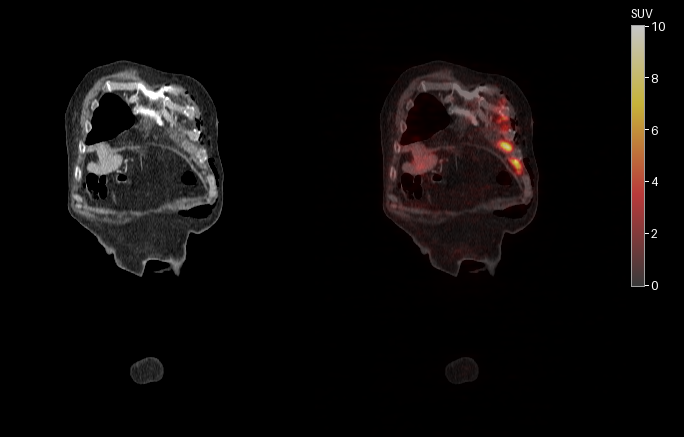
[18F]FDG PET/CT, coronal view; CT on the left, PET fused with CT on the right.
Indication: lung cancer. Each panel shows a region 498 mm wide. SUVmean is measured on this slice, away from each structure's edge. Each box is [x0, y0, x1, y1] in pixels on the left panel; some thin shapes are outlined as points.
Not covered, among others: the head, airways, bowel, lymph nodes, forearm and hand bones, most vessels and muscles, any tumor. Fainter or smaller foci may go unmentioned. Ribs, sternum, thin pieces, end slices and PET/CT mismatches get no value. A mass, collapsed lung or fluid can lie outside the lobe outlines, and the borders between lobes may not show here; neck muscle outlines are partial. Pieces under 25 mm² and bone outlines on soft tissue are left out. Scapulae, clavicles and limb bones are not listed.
The plane lies in the front part of the trunk.
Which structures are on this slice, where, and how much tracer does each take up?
Liver [86, 143, 122, 175] and [86, 146, 92, 151]: SUVmean about 1.7. Right middle lobe [86, 101, 132, 143]: SUVmean about 0.3. The right upper lobe is at [100, 94, 122, 102]. The sternum is at [135, 84, 164, 123]. Right ribs: [86, 124, 90, 130] and [79, 143, 83, 151] and [75, 167, 79, 177].
Focal uptake in the lower chest or upper abdomen, left of the midline, at [184, 141, 196, 151]: peak SUV 8.7 in this picture. Focal uptake in the lower chest or upper abdomen, left of the midline, at [195, 159, 205, 172]: peak SUV 7.4 in this picture. A focus of increased uptake lies in the lower chest or upper abdomen, left of the midline, at [185, 116, 190, 119]; peak SUV 4.6 in this picture.